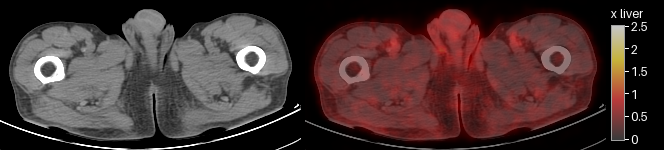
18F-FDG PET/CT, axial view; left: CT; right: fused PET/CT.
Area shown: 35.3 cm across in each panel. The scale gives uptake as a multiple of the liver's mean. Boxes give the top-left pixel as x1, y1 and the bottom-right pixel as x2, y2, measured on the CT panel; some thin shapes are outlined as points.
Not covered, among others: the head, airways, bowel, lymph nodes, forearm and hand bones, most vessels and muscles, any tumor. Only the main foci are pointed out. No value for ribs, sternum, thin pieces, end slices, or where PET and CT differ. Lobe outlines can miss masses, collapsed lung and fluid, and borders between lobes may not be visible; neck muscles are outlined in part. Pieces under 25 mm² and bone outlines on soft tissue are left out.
Upper thighs.
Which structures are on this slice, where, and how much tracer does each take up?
Left gluteus maximus, x1=189 y1=85 x2=266 y2=122, about 0.4 x liver. The right gluteus maximus is at x1=34 y1=96 x2=128 y2=127, about 0.4 x liver. The left femur is at x1=236 y1=46 x2=265 y2=73, about 0.3 x liver. Right femur, x1=34 y1=56 x2=64 y2=83, about 0.3 x liver.